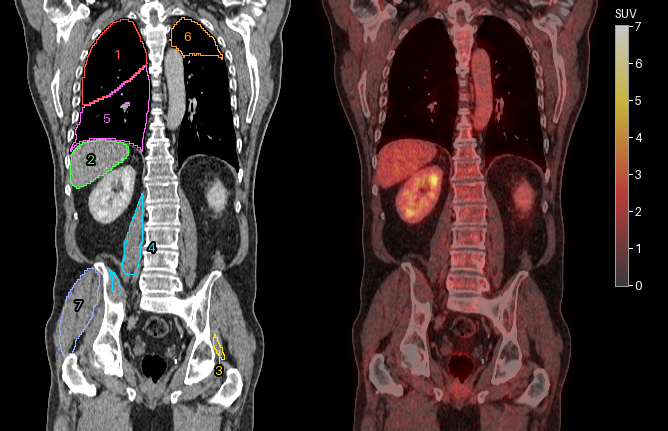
18F-FDG PET/CT, coronal view; CT on the left, PET fused with CT on the right.
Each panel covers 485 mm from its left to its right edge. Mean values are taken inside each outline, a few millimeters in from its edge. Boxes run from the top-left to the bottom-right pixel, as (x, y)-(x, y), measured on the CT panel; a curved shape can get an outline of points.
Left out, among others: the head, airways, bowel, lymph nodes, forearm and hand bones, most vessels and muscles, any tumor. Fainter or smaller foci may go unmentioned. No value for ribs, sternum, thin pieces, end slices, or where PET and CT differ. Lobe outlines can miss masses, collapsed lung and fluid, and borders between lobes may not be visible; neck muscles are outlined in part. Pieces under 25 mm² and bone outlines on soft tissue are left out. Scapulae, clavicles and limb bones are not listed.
The plane lies in the back part of the trunk.
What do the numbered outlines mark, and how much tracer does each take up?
1: right upper lobe, SUVmean 0.3
2: liver, SUVmean 2.3
3: left gluteus minimus, SUVmean 0.9
4: right iliopsoas, SUVmean 1.0
5: right lower lobe, SUVmean 0.4
6: left upper lobe, SUVmean 0.4
7: right gluteus medius, SUVmean 0.8
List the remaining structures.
Left kidney: (206, 182)-(225, 209); SUVmean 1.9
Right kidney: (88, 165)-(134, 222); SUVmean 2.9
Left lower lobe: (178, 54)-(237, 170); SUVmean 0.4
Aorta: (164, 49)-(184, 128); SUVmean 1.8
Left deep back muscles: (160, 0)-(170, 3)
Right deep back muscles: (132, 0)-(140, 3)
Left gluteus maximus: (248, 354)-(250, 366)
Right gluteus maximus: (58, 330)-(59, 336)
Left gluteus medius: (212, 279)-(250, 368); SUVmean 0.7
Right gluteus minimus: outline (99, 307) (102, 316) (97, 334) (89, 349) (77, 353) (77, 350) (80, 349) (84, 342); SUVmean 0.9
Left psoas: (180, 193)-(195, 273); SUVmean 0.9
Left hip bone: (184, 270)-(219, 385) and (169, 390)-(181, 402); SUVmean 0.8
Right hip bone: (93, 262)-(122, 376) and (127, 388)-(134, 400); SUVmean 0.8
Sacrum: (140, 294)-(195, 323); SUVmean 1.1
Vertebrae (parts of 16 levels): (141, 2)-(162, 12) and (157, 6)-(172, 21) and (136, 11)-(148, 21) and (146, 26)-(150, 27) and (146, 26)-(165, 42) and (148, 43)-(164, 57) and (149, 56)-(162, 70) and (149, 71)-(160, 78) and (152, 109)-(159, 110) and (151, 112)-(162, 125) and (147, 127)-(168, 143) and (145, 144)-(170, 158) and (144, 161)-(175, 179) and (145, 182)-(178, 201) and (146, 204)-(179, 224) and (144, 227)-(178, 248) and (143, 251)-(177, 273) and (139, 274)-(182, 293); SUVmean 1.7
Right ribs: (127, 11)-(134, 18) and (141, 28)-(143, 35) and (92, 30)-(100, 38) and (80, 51)-(87, 59) and (76, 67)-(81, 78) and (73, 82)-(79, 93) and (72, 97)-(79, 106) and (72, 111)-(76, 123) and (68, 129)-(72, 141) and (65, 156)-(69, 168) and (65, 186)-(69, 194) and (74, 212)-(76, 218)
Left ribs: (172, 7)-(184, 14) and (200, 19)-(212, 29) and (166, 26)-(168, 31) and (218, 37)-(224, 46) and (225, 51)-(231, 61) and (229, 66)-(234, 74) and (230, 79)-(236, 89) and (230, 96)-(236, 108) and (233, 116)-(237, 126) and (237, 139)-(240, 153) and (238, 169)-(241, 181) and (235, 201)-(239, 211)
On PET there is increased uptake at (100, 210)-(104, 213) and (123, 174)-(129, 185), in or next to the right kidney (brightest of these: peak SUV 5.5 in this picture).